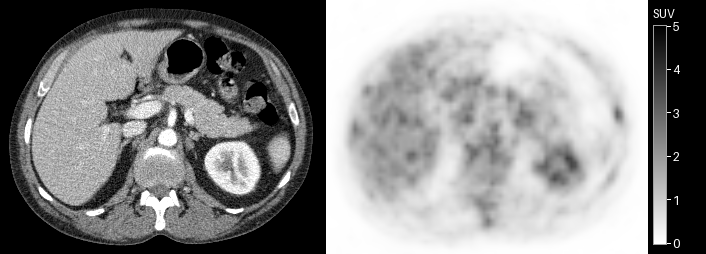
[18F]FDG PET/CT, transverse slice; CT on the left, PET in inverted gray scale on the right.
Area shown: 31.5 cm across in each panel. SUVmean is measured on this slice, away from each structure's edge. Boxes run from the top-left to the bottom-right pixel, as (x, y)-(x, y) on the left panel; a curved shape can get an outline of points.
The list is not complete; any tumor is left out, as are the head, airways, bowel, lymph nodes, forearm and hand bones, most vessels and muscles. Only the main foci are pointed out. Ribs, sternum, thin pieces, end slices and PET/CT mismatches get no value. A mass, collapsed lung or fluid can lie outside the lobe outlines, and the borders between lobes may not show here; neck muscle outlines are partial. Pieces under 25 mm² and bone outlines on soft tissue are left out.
The slice passes through the abdomen.
The left adrenal gland is at (188, 131)-(202, 140). The right adrenal gland is at (119, 139)-(129, 153). Left kidney (205, 142)-(259, 193): SUVmean 2.4. Liver, (33, 30)-(179, 204), SUVmean 1.7. Pancreas (160, 85)-(252, 136): SUVmean 1.6. Spleen: (268, 136)-(290, 170). The stomach is at (157, 37)-(204, 83), SUVmean 0.2. Aorta, (159, 130)-(176, 146), SUVmean 2.4. The inferior vena cava is at (122, 121)-(145, 136), SUVmean 1.6. Portal and splenic vein (130, 101)-(161, 118) and (183, 108)-(193, 124): SUVmean 1.9. Left deep back muscles, (166, 199)-(230, 235), SUVmean 0.7. The right deep back muscles are at (82, 204)-(153, 235), SUVmean 0.5. Left psoas at (188, 170)-(193, 183). The right psoas is at (126, 176)-(130, 184). Vertebrae (parts of two levels) at (146, 148)-(169, 155) and (140, 191)-(149, 204) and (170, 191)-(179, 206) and (146, 198)-(172, 229). Right ribs: (37, 82)-(45, 95) and (25, 119)-(30, 141) and (39, 188)-(52, 200) and (86, 210)-(102, 215). Left ribs: (290, 104)-(298, 123) and (279, 171)-(289, 186) and (226, 208)-(242, 212).